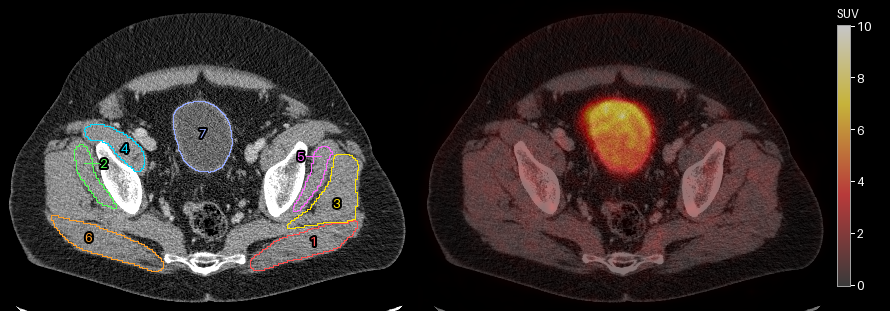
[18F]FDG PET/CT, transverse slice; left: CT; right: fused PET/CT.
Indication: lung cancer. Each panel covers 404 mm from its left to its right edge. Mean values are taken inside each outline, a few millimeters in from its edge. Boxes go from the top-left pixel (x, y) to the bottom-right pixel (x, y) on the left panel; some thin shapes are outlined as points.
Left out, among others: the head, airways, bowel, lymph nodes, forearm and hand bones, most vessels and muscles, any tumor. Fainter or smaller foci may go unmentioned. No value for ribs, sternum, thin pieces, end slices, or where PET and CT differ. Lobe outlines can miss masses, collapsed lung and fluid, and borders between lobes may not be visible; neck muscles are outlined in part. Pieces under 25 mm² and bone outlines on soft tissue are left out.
Pelvis.
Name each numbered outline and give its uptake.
1: left gluteus maximus, SUVmean 0.6
2: right gluteus minimus, SUVmean 0.9
3: left gluteus medius, SUVmean 0.9
4: right iliopsoas, SUVmean 0.9
5: left gluteus minimus, SUVmean 1.0
6: right gluteus maximus, SUVmean 0.6
7: urinary bladder, peak SUV 8.8 in this picture
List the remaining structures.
Left external iliac artery: (256, 138) to (264, 148)
Right external iliac or femoral artery: (134, 127) to (146, 137)
Left external iliac vein: (245, 144) to (258, 162)
Right iliac vein: (141, 137) to (156, 151)
Right gluteus medius: (45, 154) to (95, 220); SUVmean 0.9
Left iliopsoas: (261, 121) to (323, 166); SUVmean 0.8
Left ilium: (264, 141) to (307, 216); SUVmean 1.3
Right ilium: (96, 141) to (141, 214); SUVmean 1.4
Sacrum: (164, 252) to (244, 274); SUVmean 0.8